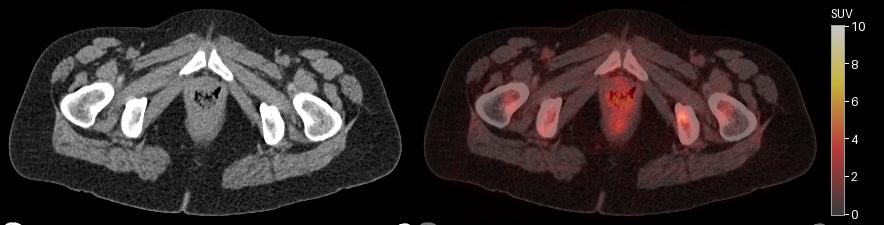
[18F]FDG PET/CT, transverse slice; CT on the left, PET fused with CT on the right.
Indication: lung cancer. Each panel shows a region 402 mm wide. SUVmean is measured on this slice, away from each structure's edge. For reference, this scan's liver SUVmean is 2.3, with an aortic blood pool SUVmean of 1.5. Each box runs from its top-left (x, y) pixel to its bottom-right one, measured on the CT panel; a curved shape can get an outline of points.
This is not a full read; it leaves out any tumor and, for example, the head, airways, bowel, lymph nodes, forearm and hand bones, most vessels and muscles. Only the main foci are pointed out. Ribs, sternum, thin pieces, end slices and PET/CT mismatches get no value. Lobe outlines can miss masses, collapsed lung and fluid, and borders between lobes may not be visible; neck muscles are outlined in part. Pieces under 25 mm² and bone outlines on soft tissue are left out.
Pelvis.
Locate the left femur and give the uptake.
At (293, 93) to (340, 140); mean SUV 1.2.
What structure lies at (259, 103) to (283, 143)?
Left ischium, mean SUV 2.6.
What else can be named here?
Right iliopsoas muscle: (98, 61) to (117, 79); mean SUV 0.7
Right pubis: (179, 51) to (205, 74)
Right ischium: (121, 98) to (146, 136); mean SUV 2.2
Right gluteus maximus: (55, 124) to (165, 177); mean SUV 0.6
Left gluteus maximus: (226, 140) to (340, 188); mean SUV 0.7
Right femur: (61, 82) to (113, 126); mean SUV 1.1
Left iliopsoas muscle: (295, 71) to (315, 90); mean SUV 0.9
Left pubis: (209, 49) to (232, 82); mean SUV 1.7
There is also increased uptake at (206, 97) to (215, 107) and (196, 95) to (204, 103) (brightest of these: SUV up to 4.6 here), outside the named organs.